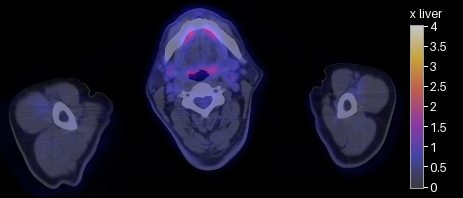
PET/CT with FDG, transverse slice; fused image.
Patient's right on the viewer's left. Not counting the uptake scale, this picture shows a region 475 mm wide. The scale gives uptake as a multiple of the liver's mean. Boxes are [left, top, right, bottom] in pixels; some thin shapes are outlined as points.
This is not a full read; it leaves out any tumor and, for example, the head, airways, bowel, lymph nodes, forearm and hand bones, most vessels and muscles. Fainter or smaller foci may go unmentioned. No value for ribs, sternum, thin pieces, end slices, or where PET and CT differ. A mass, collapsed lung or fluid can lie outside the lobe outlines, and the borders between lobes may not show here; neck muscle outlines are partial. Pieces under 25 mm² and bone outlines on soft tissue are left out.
Level of the upper cervical spine.
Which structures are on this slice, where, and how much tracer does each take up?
On this slice:
Left humerus: [337, 93, 356, 118]; mean uptake 0.3 times the liver's
Right humerus: [53, 103, 76, 129]; mean uptake 0.3 times the liver's
Cervical vertebra: [180, 82, 224, 117]; mean uptake 0.5 times the liver's
Focal uptake at the level of the upper neck, over 4 cm in front of the spine, at [185, 30, 194, 41]: peak uptake 1.9 times the liver's mean. A focus of increased uptake lies at the level of the upper neck, over 4 cm in front of the spine, near the midline, at [205, 27, 215, 38]; peak uptake 1.7 times the liver's mean. There is a focus of increased uptake at the level of the upper neck, left of the midline, in front of the spine (peak uptake 1.7 times the liver's mean), at [206, 67, 215, 73]. There is a focus of increased uptake at the level of the upper neck, right of the midline, in front of the spine (peak uptake 1.6 times the liver's mean), at [188, 71, 194, 75].